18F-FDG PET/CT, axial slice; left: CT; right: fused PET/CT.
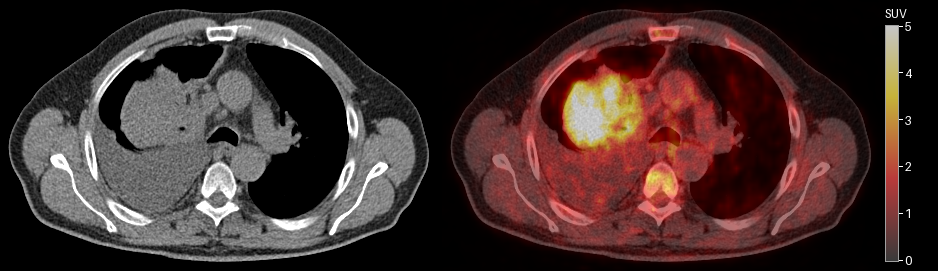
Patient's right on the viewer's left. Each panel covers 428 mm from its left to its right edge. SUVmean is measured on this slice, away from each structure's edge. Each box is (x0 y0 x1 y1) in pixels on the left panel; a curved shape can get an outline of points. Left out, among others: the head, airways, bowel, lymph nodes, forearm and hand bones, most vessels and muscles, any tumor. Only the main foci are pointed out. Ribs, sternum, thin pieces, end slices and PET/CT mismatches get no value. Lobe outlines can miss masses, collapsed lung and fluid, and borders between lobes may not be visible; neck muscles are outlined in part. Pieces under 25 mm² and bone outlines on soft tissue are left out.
Chest.
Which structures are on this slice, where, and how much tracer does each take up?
Left upper lobe (247 44 348 194): SUVmean 0.5. Aorta (216 71 251 110) and (230 145 266 181): SUVmean 1.4. Pulmonary artery: (253 108 279 150). The left deep back muscles are at (223 215 259 238), SUVmean 0.7. The right deep back muscles are at (175 212 212 237), SUVmean 0.9. The left scapula is at outline 380,162 387,166 386,169 367,182 359,203 338,223 334,232 330,233 335,221 355,204 369,172. Right scapula at outline 56,154 61,154 66,160 79,194 113,224 114,230 109,230 103,218 77,195 69,173 51,162 51,157. Sternum: (206 26 236 40). The vertebra is at (201 162 235 198) and (196 201 239 224), SUVmean 2.6. Right ribs at outline 136,53 138,53 137,57 130,61 109,82 100,98 96,100 95,96 99,87 112,74 112,71 and (86 136 97 180) and (109 202 151 224). Left ribs: (283 41 322 67) and (347 107 357 137) and (333 161 352 198) and (271 220 306 227).
An area of increased uptake lies in the chest, right of the midline, covering (123 76 194 146); peak above SUV 5, the top of the scale.